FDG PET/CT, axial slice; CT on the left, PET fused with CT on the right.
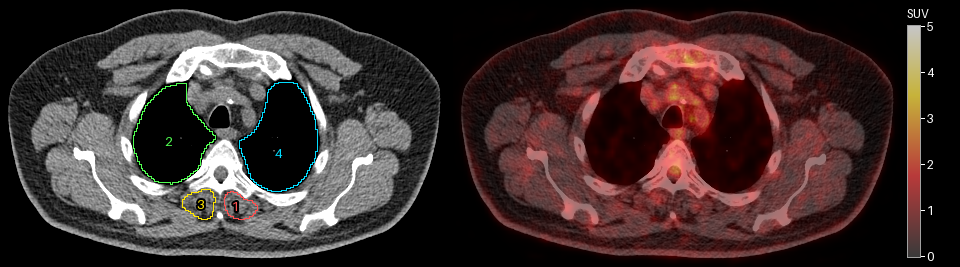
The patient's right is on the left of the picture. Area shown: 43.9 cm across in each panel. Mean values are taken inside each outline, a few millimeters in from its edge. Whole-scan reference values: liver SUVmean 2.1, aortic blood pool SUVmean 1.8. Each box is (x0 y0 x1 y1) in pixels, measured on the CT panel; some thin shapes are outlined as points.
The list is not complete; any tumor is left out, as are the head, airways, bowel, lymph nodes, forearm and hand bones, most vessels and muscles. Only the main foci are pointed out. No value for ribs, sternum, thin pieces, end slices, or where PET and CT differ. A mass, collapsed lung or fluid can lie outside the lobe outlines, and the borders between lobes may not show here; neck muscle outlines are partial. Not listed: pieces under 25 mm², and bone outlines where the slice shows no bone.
Thoracic level.
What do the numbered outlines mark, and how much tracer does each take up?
1: left deep back muscles, SUVmean 0.7
2: right upper lobe, SUVmean 0.4, well below the liver
3: right deep back muscles, SUVmean 0.9
4: left upper lobe, SUVmean 0.4, well below the liver
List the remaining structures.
Right clavicle: (199 65 211 74)
Left scapula: outline 369,154 371,161 356,169 352,185 335,205 336,221 328,224 315,219 301,229 306,214 325,209 348,186 354,159
Right scapula: outline 75,148 93,153 99,180 121,201 137,204 144,215 142,222 131,210 123,211 117,218 109,215 109,198 95,179 91,165 74,155; SUVmean 1.1
Sternum: (202 43 264 68)
Vertebrae (parts of two levels): (207 140 238 167) and outline 211,166 215,166 212,176 219,185 227,179 230,169 233,176 249,189 249,196 242,195 232,187 219,191 209,185 191,191 191,183 201,179; SUVmean 1.6
Right ribs: (167 49 192 82) and (130 94 146 119) and (122 137 132 161) and (189 160 206 180) and (133 177 167 195)
Left ribs: (271 54 290 79) and (310 89 324 127) and (315 151 326 171) and outline 239,165 250,181 271,194 306,193 290,204 273,204 262,198 258,191 252,191 239,178